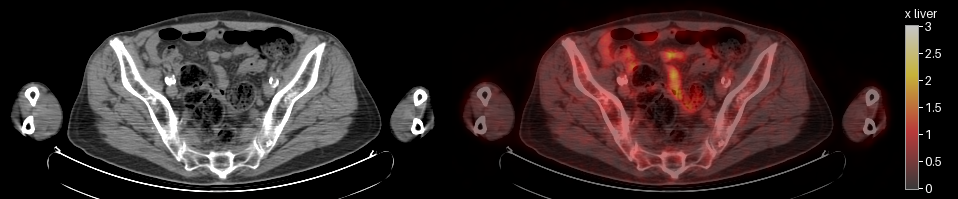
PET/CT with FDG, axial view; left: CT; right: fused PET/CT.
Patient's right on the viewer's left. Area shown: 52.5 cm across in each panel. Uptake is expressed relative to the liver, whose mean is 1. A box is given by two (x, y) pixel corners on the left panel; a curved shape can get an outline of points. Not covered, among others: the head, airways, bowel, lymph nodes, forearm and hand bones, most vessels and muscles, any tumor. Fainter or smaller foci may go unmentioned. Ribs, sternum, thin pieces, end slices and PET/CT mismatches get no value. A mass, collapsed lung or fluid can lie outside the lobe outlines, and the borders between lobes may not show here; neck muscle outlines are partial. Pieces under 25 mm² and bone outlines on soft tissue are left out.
The slice passes through the pelvis.
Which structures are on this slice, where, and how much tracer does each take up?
On this slice:
- Left iliac artery: (269, 77)-(277, 86)
- Right iliac artery: (165, 77)-(173, 84)
- Left external iliac vein: (263, 84)-(273, 97)
- Right iliac vein: (167, 86)-(176, 96)
- Left gluteus maximus: outline (341, 120) (347, 124) (339, 138) (307, 149) (270, 169) (263, 170) (260, 167) (265, 160) (302, 132); mean uptake 0.3 times the liver's
- Right gluteus maximus: outline (99, 121) (109, 121) (124, 127) (173, 157) (181, 164) (184, 172) (175, 172) (115, 146) (99, 132); mean uptake 0.3 times the liver's
- Left gluteus medius: (292, 59)-(353, 129); mean uptake 0.3 times the liver's
- Right gluteus medius: outline (94, 63) (99, 64) (107, 89) (135, 110) (151, 126) (152, 133) (143, 132) (122, 120) (106, 118) (95, 110) (89, 91) (89, 71); mean uptake 0.4 times the liver's
- Left gluteus minimus: outline (328, 52) (335, 53) (338, 60) (327, 85) (296, 109) (295, 102) (317, 81) (323, 57); mean uptake 0.3 times the liver's
- Right gluteus minimus: outline (108, 52) (114, 58) (121, 82) (143, 103) (145, 112) (125, 100) (109, 85) (104, 72) (104, 59); mean uptake 0.4 times the liver's
- Left iliopsoas: outline (311, 38) (316, 41) (315, 46) (305, 56) (291, 79) (283, 84) (279, 72) (296, 57) (302, 45); mean uptake 0.3 times the liver's
- Right iliopsoas: (133, 54)-(162, 91); mean uptake 0.4 times the liver's
- Left ilium: outline (322, 43) (324, 47) (313, 86) (293, 103) (273, 146) (263, 154) (259, 141) (273, 98) (294, 78) (308, 55); mean uptake 0.6 times the liver's
- Right ilium: outline (114, 38) (122, 43) (142, 80) (168, 102) (181, 145) (179, 154) (171, 152) (164, 143) (144, 101) (124, 86) (119, 59) (110, 45); mean uptake 0.8 times the liver's
- Sacrum: (181, 140)-(262, 177); mean uptake 0.6 times the liver's